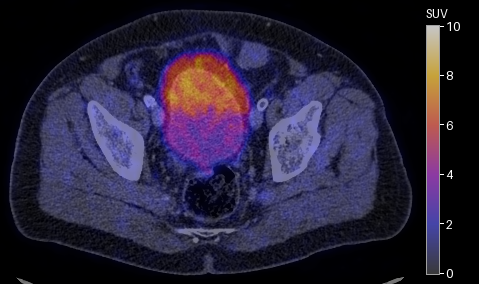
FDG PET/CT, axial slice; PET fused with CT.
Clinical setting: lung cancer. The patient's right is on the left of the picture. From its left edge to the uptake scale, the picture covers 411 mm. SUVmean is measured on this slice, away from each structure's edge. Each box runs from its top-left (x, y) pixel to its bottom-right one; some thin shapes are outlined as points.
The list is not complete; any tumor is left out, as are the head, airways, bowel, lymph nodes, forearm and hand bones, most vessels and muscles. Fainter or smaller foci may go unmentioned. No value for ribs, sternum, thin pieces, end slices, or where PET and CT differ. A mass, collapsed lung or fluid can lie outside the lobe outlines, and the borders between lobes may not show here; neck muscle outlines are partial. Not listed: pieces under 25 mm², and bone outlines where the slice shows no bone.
Pelvis.
The urinary bladder is at (168, 69) to (242, 162), peak SUV 7.9 in this picture. The left external iliac artery is at (257, 98) to (267, 109). Right external iliac artery: (143, 95) to (156, 106). The left external iliac vein is at (249, 107) to (262, 128). Right external iliac vein: (151, 106) to (164, 126). Left gluteus maximus (232, 175) to (374, 249): SUVmean 0.8. Right gluteus maximus, outline (46, 172) (69, 189) (147, 213) (158, 226) (176, 235) (181, 245) (163, 251) (48, 211) (40, 197) (41, 179), SUVmean 0.6. Left gluteus medius, (305, 106) to (371, 188), SUVmean 0.9. Right gluteus medius (43, 104) to (91, 188): SUVmean 0.9. Left gluteus minimus outline (332, 101) (342, 104) (338, 146) (322, 169) (305, 178) (303, 176) (325, 135) (326, 116): SUVmean 1.2. Right gluteus minimus outline (71, 98) (76, 98) (82, 106) (88, 134) (107, 159) (111, 172) (95, 166) (81, 149) (69, 120) (68, 101): SUVmean 1.0. Left iliopsoas (268, 75) to (330, 120): SUVmean 1.1. Right iliopsoas, (83, 79) to (147, 129), SUVmean 0.9. Left ilium and acetabulum (269, 101) to (321, 182): SUVmean 1.1. Right ilium (88, 101) to (144, 180): SUVmean 1.3. Sacrum: (177, 229) to (233, 240).
On PET there is increased uptake at (162, 53) to (249, 134) and (226, 137) to (230, 141), in or next to the urinary bladder (highest among them: peak SUV 7.9 in this picture).